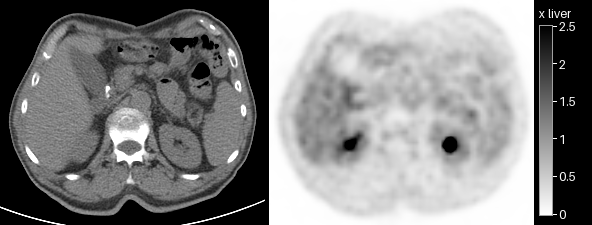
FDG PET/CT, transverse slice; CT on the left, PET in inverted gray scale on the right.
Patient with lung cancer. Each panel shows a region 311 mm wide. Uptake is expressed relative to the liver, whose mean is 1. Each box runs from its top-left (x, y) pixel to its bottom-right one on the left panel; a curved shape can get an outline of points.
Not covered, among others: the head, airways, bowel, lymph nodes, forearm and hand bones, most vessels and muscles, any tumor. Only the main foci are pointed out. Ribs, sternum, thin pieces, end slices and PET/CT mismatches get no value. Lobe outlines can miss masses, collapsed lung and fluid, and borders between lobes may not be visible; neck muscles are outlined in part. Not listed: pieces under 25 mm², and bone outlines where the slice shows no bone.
Abdominal level.
Gallbladder (69, 48) to (104, 88): about 0.4 x liver. The left kidney is at (160, 125) to (201, 167), about 1.1 x liver. The right kidney is at (71, 131) to (97, 161). Liver (25, 35) to (101, 170): here 1.1 times the whole liver's mean. The pancreas is at (114, 67) to (132, 89), about 0.6 x liver. Spleen, (203, 81) to (239, 165), about 0.8 x liver. Aorta (130, 90) to (150, 108): about 0.8 x liver. The IVC is at (110, 98) to (116, 103). Left paraspinal muscles (136, 163) to (188, 196): about 0.3 x liver. Right paraspinal muscles, (69, 165) to (124, 198), about 0.3 x liver. The left psoas muscle is at (150, 136) to (154, 146). Right psoas muscle at (103, 134) to (109, 148). Vertebrae (parts of three levels): (120, 108) to (135, 113) and (110, 125) to (147, 145) and (112, 148) to (148, 163) and (127, 177) to (132, 183). Right ribs at (43, 53) to (48, 58) and (32, 73) to (38, 85) and (22, 100) to (26, 112) and (26, 148) to (37, 163) and (66, 174) to (78, 179). Left ribs: (229, 50) to (236, 67) and (235, 81) to (240, 91) and (241, 106) to (245, 116) and (228, 152) to (237, 162) and (182, 175) to (198, 179).
On PET there is increased uptake at (173, 136) to (188, 152), in or next to the left kidney (peak above the display maximum of 2.5 x liver). On PET there is increased uptake at (74, 135) to (89, 150), in or next to the right kidney (peak above the display maximum of 2.5 x liver).